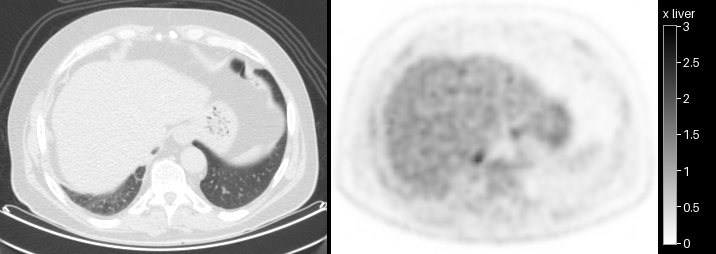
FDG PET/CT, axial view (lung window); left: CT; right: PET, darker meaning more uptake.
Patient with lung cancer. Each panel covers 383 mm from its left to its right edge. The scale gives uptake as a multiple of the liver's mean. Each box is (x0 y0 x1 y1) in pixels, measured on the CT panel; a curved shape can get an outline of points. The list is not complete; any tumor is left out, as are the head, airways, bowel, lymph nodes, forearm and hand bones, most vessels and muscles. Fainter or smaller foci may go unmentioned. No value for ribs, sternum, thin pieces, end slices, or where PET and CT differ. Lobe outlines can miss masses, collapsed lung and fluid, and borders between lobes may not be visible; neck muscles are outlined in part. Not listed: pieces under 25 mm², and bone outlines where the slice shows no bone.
Lower chest and upper abdomen.
On this slice:
Liver: (51 59 210 190); mean uptake on this slice 1.0 times the whole liver's mean
Left lower lobe: (192 125 286 208) and outline 255,70 268,71 273,77 286,104 286,116 273,101 269,85 255,74 253,71; mean uptake 0.2 times the liver's
Right lower lobe: outline 139,166 145,166 145,171 138,192 123,210 113,215 98,215 86,210 73,202 61,186 83,194 106,193 115,189 and (152 148 156 153); mean uptake 0.5 times the liver's
Spleen: (242 147 257 157)
Stomach: (189 102 237 152); mean uptake 1.0 times the liver's
Aorta: (180 147 205 172); mean uptake 0.7 times the liver's
Inferior vena cava: (147 130 163 144)
Left deep back muscles: (174 208 214 229); mean uptake 0.3 times the liver's
Right deep back muscles: (127 209 165 230); mean uptake 0.4 times the liver's
Vertebrae (parts of two levels): (150 160 188 203) and (165 207 175 217); mean uptake 0.9 times the liver's
Right ribs: (59 49 80 71) and (38 119 45 152) and (47 178 65 204) and (130 189 152 212) and (91 219 118 227)
Left ribs: (239 42 264 63) and (287 104 294 134) and (272 160 287 186) and (186 187 208 211) and (218 211 246 220)